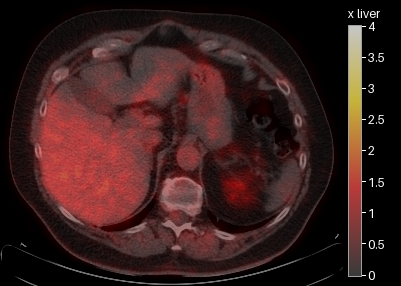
FDG PET/CT, axial slice; fused image.
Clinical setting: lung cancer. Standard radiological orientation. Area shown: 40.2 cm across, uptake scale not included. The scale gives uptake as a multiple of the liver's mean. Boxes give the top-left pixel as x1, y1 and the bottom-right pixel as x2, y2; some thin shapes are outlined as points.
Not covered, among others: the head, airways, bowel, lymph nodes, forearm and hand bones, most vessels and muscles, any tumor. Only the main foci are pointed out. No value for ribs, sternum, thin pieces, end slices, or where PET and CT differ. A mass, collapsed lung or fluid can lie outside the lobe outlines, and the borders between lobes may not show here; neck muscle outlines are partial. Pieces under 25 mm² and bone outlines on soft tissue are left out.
Level of the lung bases and upper abdomen.
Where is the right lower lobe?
Outline 153,201 148,212 132,226 115,229 104,228 131,219.
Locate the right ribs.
At x1=53 y1=75 x2=58 y2=80 and x1=40 y1=101 x2=45 y2=116 and x1=35 y1=144 x2=40 y2=157 and x1=59 y1=206 x2=80 y2=223 and x1=125 y1=223 x2=145 y2=232.
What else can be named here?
Left ribs: x1=277 y1=80 x2=289 y2=95 and x1=295 y1=115 x2=301 y2=126 and x1=300 y1=154 x2=305 y2=168 and x1=269 y1=207 x2=289 y2=226 and x1=214 y1=230 x2=235 y2=239
Right deep back muscles: x1=118 y1=229 x2=171 y2=254; mean uptake 0.4 times the liver's
Vertebrae (parts of three levels): x1=162 y1=178 x2=200 y2=195 and x1=165 y1=202 x2=199 y2=215 and x1=162 y1=221 x2=201 y2=235 and x1=172 y1=246 x2=178 y2=249
Aorta: x1=177 y1=145 x2=200 y2=169; mean uptake 0.8 times the liver's
Inferior vena cava: x1=141 y1=129 x2=162 y2=142; mean uptake 0.7 times the liver's
Portal and splenic vein: x1=118 y1=111 x2=144 y2=126
Gallbladder: x1=68 y1=78 x2=113 y2=113; mean uptake 0.5 times the liver's
Stomach: x1=187 y1=64 x2=231 y2=147; mean uptake 0.6 times the liver's
Left deep back muscles: x1=181 y1=234 x2=231 y2=258; mean uptake 0.5 times the liver's
Spleen: x1=265 y1=159 x2=298 y2=210
Right adrenal gland: x1=146 y1=143 x2=154 y2=168
Left lower lobe: outline 209,214 217,221 220,220 236,227 253,227 264,222 257,227 246,229 245,231 232,232 215,224
Liver: x1=41 y1=82 x2=161 y2=224 and x1=80 y1=47 x2=195 y2=105; mean uptake on this slice 1.0 times the whole liver's mean
Left adrenal gland: x1=217 y1=159 x2=225 y2=165